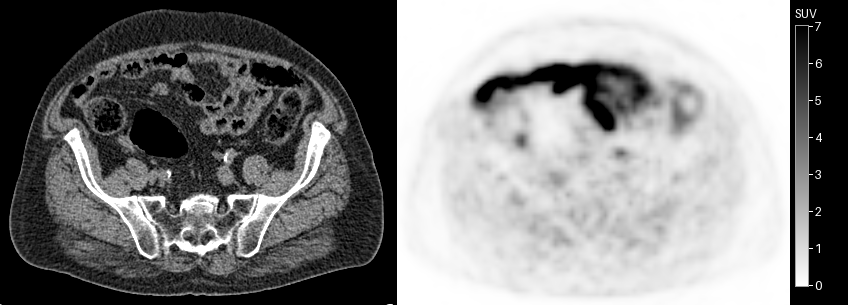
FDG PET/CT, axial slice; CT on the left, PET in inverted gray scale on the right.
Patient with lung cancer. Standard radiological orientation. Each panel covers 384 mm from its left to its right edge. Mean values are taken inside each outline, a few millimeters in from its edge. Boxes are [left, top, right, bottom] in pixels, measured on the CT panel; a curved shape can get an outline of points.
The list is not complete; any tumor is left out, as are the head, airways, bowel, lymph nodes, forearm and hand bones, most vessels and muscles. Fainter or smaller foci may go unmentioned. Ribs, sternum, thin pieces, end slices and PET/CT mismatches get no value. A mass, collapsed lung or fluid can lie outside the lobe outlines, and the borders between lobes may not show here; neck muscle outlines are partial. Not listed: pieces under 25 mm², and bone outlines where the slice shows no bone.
The slice passes through the pelvis.
Left iliac artery at [224, 148, 236, 163]. Right iliac artery: [149, 170, 156, 180]. The left iliac vein is at [218, 165, 234, 184], SUVmean 1.9. Right iliac vein: [155, 170, 165, 181]. The left deep back muscles are at [206, 253, 233, 274], SUVmean 0.9. Right deep back muscles, [163, 252, 193, 271], SUVmean 0.9. Left gluteus maximus [257, 228, 333, 271]: SUVmean 0.7. The right gluteus maximus is at [57, 231, 142, 275], SUVmean 0.7. The left gluteus medius is at [266, 150, 347, 241], SUVmean 1.0. Right gluteus medius, [46, 158, 128, 243], SUVmean 1.0. Right gluteus minimus at outline 64,150 70,151 80,178 96,200 84,195 72,183 71,173 63,158. Left iliopsoas [243, 130, 310, 194]: SUVmean 1.1. Right iliopsoas [87, 147, 150, 195]: SUVmean 1.1. Left ilium, outline 315,121 324,125 330,135 313,177 277,208 263,231 257,251 248,257 238,255 238,233 257,207 257,196 282,195 305,172, SUVmean 1.5. Right ilium, outline 74,128 79,131 91,172 99,186 118,198 139,198 137,203 142,214 156,235 157,255 154,257 146,257 138,251 131,230 120,213 87,187 74,150 64,138, SUVmean 1.4. Sacrum [140, 195, 256, 255]: SUVmean 1.4.
There is also increased uptake at [121, 137, 126, 144] (peak SUV 4.6 in this picture), outside the named organs. Uptake is also increased at [76, 62, 255, 131] (peak above SUV 7, the top of the scale).